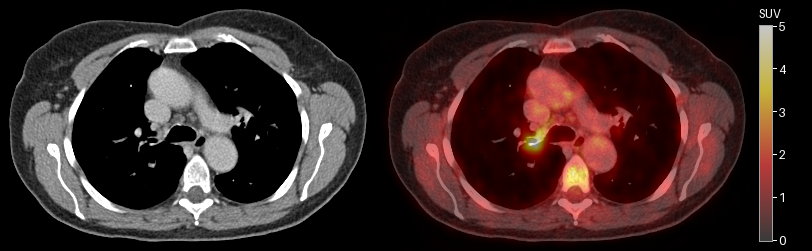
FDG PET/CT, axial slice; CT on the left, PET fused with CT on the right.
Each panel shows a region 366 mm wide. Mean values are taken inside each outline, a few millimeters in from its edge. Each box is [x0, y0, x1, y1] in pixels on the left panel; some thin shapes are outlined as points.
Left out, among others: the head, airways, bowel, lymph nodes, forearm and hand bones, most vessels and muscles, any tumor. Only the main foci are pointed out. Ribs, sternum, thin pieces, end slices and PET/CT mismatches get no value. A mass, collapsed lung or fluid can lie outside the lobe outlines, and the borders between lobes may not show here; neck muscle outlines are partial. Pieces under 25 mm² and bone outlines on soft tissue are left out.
The slice passes through the chest.
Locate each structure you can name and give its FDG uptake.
Left lower lobe, [216, 158, 287, 201], SUVmean 0.6. Right lower lobe at [164, 182, 177, 198]. Left upper lobe [184, 44, 300, 174]: SUVmean 0.5. Right upper lobe [73, 48, 183, 207]: SUVmean 0.5. Aorta [150, 67, 190, 107] and [204, 136, 237, 172]: SUVmean 1.7. The pulmonary artery is at [198, 98, 227, 130]. Left deep back muscles [202, 207, 230, 224]: SUVmean 1.2. The right deep back muscles are at [159, 207, 192, 224], SUVmean 0.9. The left scapula is at outline 326,123 331,125 331,129 322,140 323,154 315,174 307,185 306,195 301,200 304,185 311,177 320,156 318,135 322,125. Right scapula: outline 49,144 55,144 59,149 60,176 74,195 82,218 76,213 73,197 58,177 58,162 48,151. Sternum at [165, 39, 196, 53]. Vertebra, [184, 156, 209, 192] and [179, 199, 212, 218], SUVmean 3.1. The right ribs are at [119, 42, 140, 52] and [68, 91, 83, 120] and [65, 139, 73, 166] and [82, 179, 121, 212]. The left ribs are at [222, 34, 250, 50] and [284, 74, 300, 95] and [302, 111, 307, 143] and [270, 170, 295, 200].
There is a focus of increased uptake in the right lung field, in or next to the right upper lobe (peak above SUV 5, the top of the scale), at [146, 129, 164, 150].